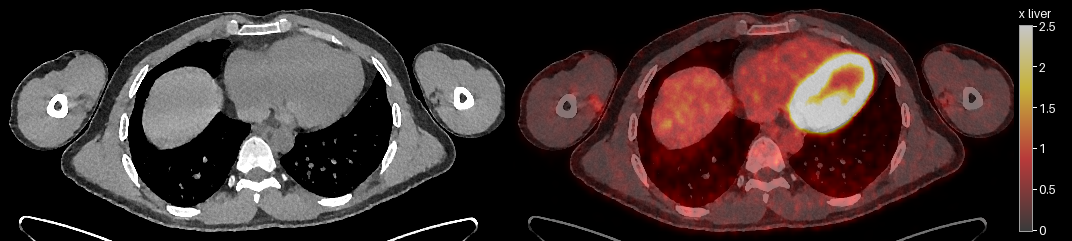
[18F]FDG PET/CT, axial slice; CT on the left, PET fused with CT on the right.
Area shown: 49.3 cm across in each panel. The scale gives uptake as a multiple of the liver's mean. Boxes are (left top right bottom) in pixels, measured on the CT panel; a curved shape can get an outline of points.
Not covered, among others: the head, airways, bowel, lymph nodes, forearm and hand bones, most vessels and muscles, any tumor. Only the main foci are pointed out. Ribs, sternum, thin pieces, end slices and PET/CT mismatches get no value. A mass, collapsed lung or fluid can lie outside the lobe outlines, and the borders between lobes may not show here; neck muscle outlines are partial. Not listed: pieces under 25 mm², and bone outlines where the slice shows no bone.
Lower chest and upper abdomen.
Structures:
- Liver: (142 66 224 151); mean uptake on this slice 0.9 times the whole liver's mean
- Left lower lobe: (281 114 391 197); mean uptake 0.3 times the liver's
- Right lower lobe: (128 77 250 206); mean uptake 0.3 times the liver's
- Right middle lobe: (145 39 228 76); mean uptake 0.3 times the liver's
- Left upper lobe: (351 72 393 120); mean uptake 0.2 times the liver's
- Myocardium: outline 336,50 350,53 360,61 363,85 337,120 329,125 305,128 297,123 296,118 313,119 326,115 350,92 356,82 354,64 344,57 327,60 314,68 286,96 284,105 277,100 277,92 308,61; above 2.5 times the liver's mean, the top of the scale
- Left atrium: (284 110 292 117)
- Right atrium: (225 52 273 116); mean uptake 0.8 times the liver's
- Left ventricle: (285 58 355 118); mean uptake 2.0 times the liver's
- Right ventricle: (251 36 335 92); mean uptake 0.8 times the liver's
- Aorta: (271 131 293 153); mean uptake 0.8 times the liver's
- Inferior vena cava: (237 109 267 122)
- Left deep back muscles: (262 190 312 214); mean uptake 0.3 times the liver's
- Right deep back muscles: (211 190 253 217); mean uptake 0.3 times the liver's
- Left humerus: (454 86 474 110); mean uptake 0.1 times the liver's
- Right humerus: (46 94 67 117); mean uptake 0.1 times the liver's
- Sternum: (238 22 281 34)
- Vertebrae (parts of two levels): (237 137 274 171) and (237 178 279 191) and (254 195 259 202); mean uptake 0.7 times the liver's
- Right ribs: (130 67 146 97) and (120 115 127 142) and (124 155 139 188) and (168 207 200 216)
- Left ribs: (331 36 341 43) and (373 58 390 86) and (393 104 400 126) and (379 143 395 174) and (317 195 349 205)